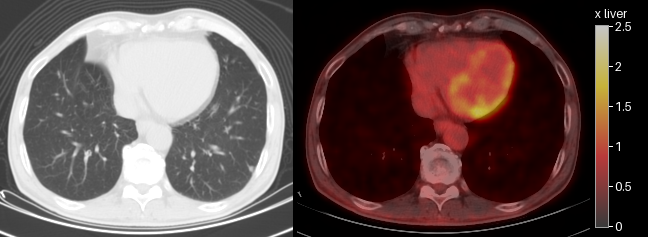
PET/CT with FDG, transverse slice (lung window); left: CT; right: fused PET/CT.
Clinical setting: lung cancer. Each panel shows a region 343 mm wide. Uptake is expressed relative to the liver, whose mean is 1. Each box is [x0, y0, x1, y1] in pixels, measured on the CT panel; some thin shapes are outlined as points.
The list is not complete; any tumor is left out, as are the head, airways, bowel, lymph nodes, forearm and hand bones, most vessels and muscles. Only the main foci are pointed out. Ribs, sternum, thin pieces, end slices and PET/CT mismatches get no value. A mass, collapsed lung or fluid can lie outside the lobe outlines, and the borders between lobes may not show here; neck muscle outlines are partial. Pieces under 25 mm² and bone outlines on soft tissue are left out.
Chest.
Outlined structures:
- Left lower lobe: [165, 72, 266, 201]; mean uptake 0.2 times the liver's
- Right lower lobe: [23, 54, 137, 200]; mean uptake 0.2 times the liver's
- Right middle lobe: [60, 37, 90, 60]
- Left upper lobe: [207, 32, 256, 86]; mean uptake 0.2 times the liver's
- Myocardium: outline 196,42 209,45 218,58 216,86 211,98 198,112 183,119 171,119 150,103 147,87 180,52; mean uptake 1.2 times the liver's
- Right atrium: [110, 62, 141, 109]; mean uptake 0.8 times the liver's
- Left ventricle: [155, 48, 212, 111]; mean uptake 0.9 times the liver's
- Right ventricle: [123, 40, 192, 86]; mean uptake 0.7 times the liver's
- Aorta: [146, 124, 170, 149]; mean uptake 0.7 times the liver's
- Inferior vena cava: [115, 102, 137, 117]
- Left deep back muscles: [147, 201, 191, 218]; mean uptake 0.3 times the liver's
- Right deep back muscles: [94, 200, 138, 218]; mean uptake 0.3 times the liver's
- Vertebrae (parts of two levels): [126, 149, 162, 183] and [126, 186, 136, 191] and [150, 187, 159, 191] and outline 125,189 140,195 160,191 161,195 148,200 142,209 135,199 123,196
- Right ribs: [29, 58, 46, 77] and [19, 98, 27, 122] and [20, 144, 29, 172] and [56, 198, 84, 209]
- Left ribs: [259, 64, 272, 86] and [267, 106, 273, 132] and [256, 150, 266, 176] and [199, 199, 233, 211]